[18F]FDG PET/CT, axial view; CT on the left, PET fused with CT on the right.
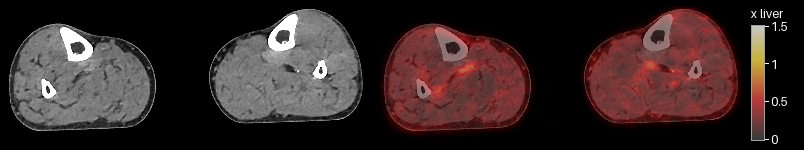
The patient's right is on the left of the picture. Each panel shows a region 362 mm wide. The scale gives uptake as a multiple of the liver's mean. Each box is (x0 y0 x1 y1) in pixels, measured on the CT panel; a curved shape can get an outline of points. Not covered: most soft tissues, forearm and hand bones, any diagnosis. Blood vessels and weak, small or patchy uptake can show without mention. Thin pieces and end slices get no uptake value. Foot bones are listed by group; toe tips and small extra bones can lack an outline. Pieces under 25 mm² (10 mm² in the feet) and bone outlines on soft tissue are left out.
The slice passes through the lower legs.
[{"structure": "left fibula", "location": "(314 60 327 77)"}, {"structure": "right fibula", "location": "(41 78 55 97)"}, {"structure": "left tibia", "location": "(268 14 298 51)", "uptake": "mean uptake 0.1 times the liver's"}, {"structure": "right tibia", "location": "(61 26 92 60)", "uptake": "mean uptake 0.1 times the liver's"}]